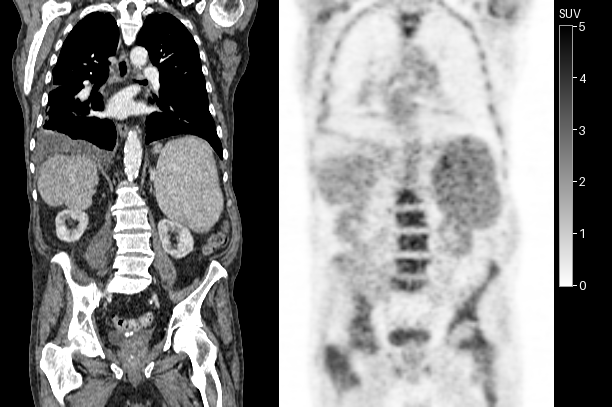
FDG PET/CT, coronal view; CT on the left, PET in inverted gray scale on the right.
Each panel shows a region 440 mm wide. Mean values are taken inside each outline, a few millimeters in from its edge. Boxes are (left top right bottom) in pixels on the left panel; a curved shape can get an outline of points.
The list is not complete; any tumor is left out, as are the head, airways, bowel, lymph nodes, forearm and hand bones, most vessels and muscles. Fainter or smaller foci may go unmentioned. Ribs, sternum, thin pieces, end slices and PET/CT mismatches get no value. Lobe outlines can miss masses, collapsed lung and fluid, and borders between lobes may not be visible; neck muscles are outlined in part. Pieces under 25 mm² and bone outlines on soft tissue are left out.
The plane lies in the middle of the trunk.
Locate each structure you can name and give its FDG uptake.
Left adrenal at (150 184 151 190). The bladder is at (129 330 150 338) and (109 332 124 344), SUV up to 3.9 here. Left kidney (157 219 193 258): mean SUV 1.8. Right kidney (55 210 87 241): mean SUV 1.7. Liver at (37 152 98 209). The lower lobe of the left lung is at (145 84 221 157). The lower lobe of the right lung is at (43 83 115 149). Upper lobe of the left lung (136 13 204 89): mean SUV 0.4. Upper lobe of the right lung, (52 11 118 87), mean SUV 0.3. The spleen is at (152 137 222 230). Stomach with its contents at (152 144 160 153). The left atrium is at (107 94 130 117), mean SUV 1.9. The aorta is at (124 131 141 179) and (130 47 147 67), mean SUV 1.8. The left iliac vein is at (152 293 157 303). The pulmonary artery is at (142 66 158 85), mean SUV 1.7. Left gluteus medius (216 279 228 329): mean SUV 0.8. The right gluteus medius is at (38 266 61 344), mean SUV 0.8. The left gluteus minimus is at (202 287 216 331), mean SUV 0.5. Right gluteus minimus, outline 65,293 70,294 72,302 71,318 64,335 50,342 62,322, mean SUV 0.8. Left iliopsoas muscle outline 154,229 160,242 161,247 164,249 165,254 169,257 169,260 172,263 174,278 172,281 172,286 170,287 170,290 173,293 175,293 176,291 178,291 179,289 184,287 185,285 190,283 193,279 200,278 205,270 207,270 207,273 200,286 196,290 194,290 193,292 190,293 189,295 187,295 184,299 179,301 178,303 175,303 171,299 170,297 170,289 164,284 155,269 155,264 154,263 155,251 154,248 152,247 152,231: mean SUV 0.9. The left psoas muscle is at (149 216 153 226). Right psoas muscle (85 214 111 269): mean SUV 1.0. Right iliopsoas muscle: (72 266 88 284). The left iliac bone and acetabulum are at outline 212,261 216,261 224,268 226,277 217,278 204,294 198,309 200,327 184,327 175,335 173,333 170,338 169,348 164,350 173,309 201,286, mean SUV 2.5. Left ischiopubic ramus: (144 362 153 376). Right iliac bone and acetabulum outline 60,251 65,253 67,257 73,282 79,287 92,285 94,307 90,311 90,323 103,357 101,355 87,355 82,352 79,341 74,340 68,333 69,324 73,316 73,296 60,264 50,262 52,257: mean SUV 2.4. Right ischiopubic ramus at (112 364 122 378). Sacrum (109 276 149 293) and (95 291 99 301): mean SUV 2.9. The left clavicle is at (182 0 194 5). Left femur, (174 324 221 406), mean SUV 2.1. Right femur, (40 336 83 404), mean SUV 2.5. The left humerus is at (209 0 243 27), mean SUV 1.9. Left scapula: (196 0 204 12) and (215 24 219 27). Right scapula outline 47,0 54,0 60,4 64,0 69,0 70,7 67,12 53,18 47,24 34,58 29,91 25,93 25,66 30,45 36,32 41,27 42,6: mean SUV 1.8. Vertebrae (parts of 8 levels) (119 0 129 5) and (133 0 155 5) and (112 4 144 25) and (121 26 137 40) and (126 41 129 44) and (112 188 142 207) and (113 210 149 230) and (113 233 153 254) and (113 257 151 277): mean SUV 3.4. Right ribs at outline 102,4 108,4 111,6 112,10 105,10 104,8 103,10 102,8 99,10 91,10 79,18 79,15 83,9 92,8 93,6 101,6 and (63 24 70 35) and (55 41 61 50) and (50 54 56 65) and (46 73 49 82) and (42 94 47 106) and (36 116 41 127) and (30 139 33 149) and (30 163 33 172) and (32 189 35 200). Left ribs: (158 0 165 5) and (143 8 151 14) and (180 21 192 29) and (194 36 200 44) and (199 53 204 61) and (201 66 207 74) and (206 83 211 93) and (209 105 214 115) and (216 128 221 138) and (223 148 226 158) and (223 173 226 181).